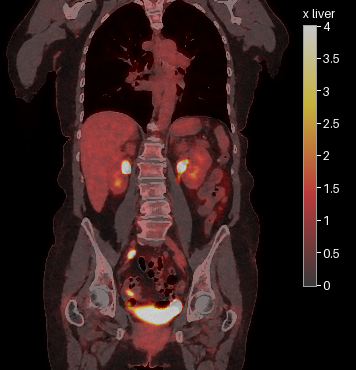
18F-FDG PET/CT, coronal reformat; PET fused with CT.
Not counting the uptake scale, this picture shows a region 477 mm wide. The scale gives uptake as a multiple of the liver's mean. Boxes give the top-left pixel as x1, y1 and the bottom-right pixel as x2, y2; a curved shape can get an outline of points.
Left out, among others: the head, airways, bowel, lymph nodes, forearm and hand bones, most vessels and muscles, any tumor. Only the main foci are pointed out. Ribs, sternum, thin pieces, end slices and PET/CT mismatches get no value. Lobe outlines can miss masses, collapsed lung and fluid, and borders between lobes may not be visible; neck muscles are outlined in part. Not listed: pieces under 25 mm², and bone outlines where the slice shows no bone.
The plane lies in the middle of the trunk.
Outlined structures:
Left adrenal gland: x1=170 y1=136 x2=174 y2=141
Right adrenal gland: x1=129 y1=129 x2=138 y2=138
Urinary bladder: x1=154 y1=306 x2=178 y2=324; peak above 4 times the liver's mean, the top of the scale
Left kidney: x1=176 y1=141 x2=211 y2=188; mean uptake 1.2 times the liver's
Right kidney: x1=107 y1=149 x2=127 y2=193 and x1=125 y1=142 x2=134 y2=154; mean uptake 1.4 times the liver's
Liver: x1=79 y1=110 x2=136 y2=211; here 1.0 times the whole liver's mean
Left lower lobe: x1=172 y1=67 x2=230 y2=126 and x1=178 y1=86 x2=181 y2=90; mean uptake 0.1 times the liver's
Right lower lobe: x1=84 y1=67 x2=152 y2=129 and x1=149 y1=55 x2=151 y2=59; mean uptake 0.1 times the liver's
Left upper lobe: x1=161 y1=0 x2=225 y2=79; mean uptake 0.1 times the liver's
Right upper lobe: x1=84 y1=2 x2=151 y2=79; mean uptake 0.1 times the liver's
Pancreas: x1=197 y1=140 x2=208 y2=146
Spleen: x1=214 y1=125 x2=229 y2=148
Stomach: x1=172 y1=116 x2=201 y2=134; mean uptake 0.9 times the liver's
Left atrium: x1=148 y1=80 x2=163 y2=90
Aorta: x1=158 y1=40 x2=175 y2=129; mean uptake 0.8 times the liver's
Left iliac vein: outline 165,236 170,237 177,245 177,248 182,252 186,264 185,266 181,265 180,261 176,258 175,252 165,244; mean uptake 0.8 times the liver's
Right iliac vein: x1=128 y1=240 x2=135 y2=251
Pulmonary artery: x1=173 y1=54 x2=190 y2=65; mean uptake 0.9 times the liver's
Left gluteus maximus: x1=216 y1=339 x2=231 y2=364 and x1=236 y1=290 x2=238 y2=304; mean uptake 0.2 times the liver's
Right gluteus maximus: x1=67 y1=335 x2=80 y2=359 and x1=66 y1=280 x2=67 y2=288; mean uptake 0.2 times the liver's
Left gluteus medius: x1=216 y1=237 x2=236 y2=306; mean uptake 0.2 times the liver's
Right gluteus medius: x1=67 y1=230 x2=88 y2=299; mean uptake 0.2 times the liver's
Left gluteus minimus: x1=209 y1=257 x2=222 y2=305
Right gluteus minimus: outline 89,249 91,249 95,257 93,278 83,296 75,299 74,297 82,289 89,273; mean uptake 0.2 times the liver's
Left psoas: x1=166 y1=164 x2=190 y2=254; mean uptake 0.2 times the liver's
Left iliopsoas: x1=189 y1=240 x2=212 y2=268; mean uptake 0.2 times the liver's
Right psoas: x1=115 y1=166 x2=136 y2=244; mean uptake 0.2 times the liver's
Right iliopsoas: x1=96 y1=234 x2=118 y2=265; mean uptake 0.2 times the liver's
Left ilium and acetabulum: outline 223,224 228,227 229,234 216,246 209,265 209,280 211,289 214,292 214,298 211,300 201,298 194,301 192,305 202,312 202,316 197,319 187,320 187,302 189,301 189,291 191,290 194,271 209,253 217,231; mean uptake 0.4 times the liver's
Left inferior pubic (ischiopubic) ramus: x1=175 y1=330 x2=182 y2=341
Right ilium and acetabulum: outline 85,216 89,220 92,235 97,242 99,250 110,265 114,289 113,315 101,313 101,307 107,303 106,297 100,291 90,290 89,288 95,276 96,255 91,241 81,224; mean uptake 0.4 times the liver's
Right inferior pubic (ischiopubic) ramus: x1=116 y1=327 x2=124 y2=338
Left femur: x1=195 y1=295 x2=214 y2=313 and x1=222 y1=310 x2=235 y2=330; mean uptake 0.1 times the liver's
Right femur: x1=65 y1=299 x2=83 y2=325 and x1=87 y1=289 x2=108 y2=306; mean uptake 0.1 times the liver's
Left scapula: outline 216,0 236,0 232,5 232,13 240,17 239,23 231,20 230,10 225,2
Right scapula: x1=63 y1=0 x2=87 y2=18; mean uptake 0.4 times the liver's
Vertebrae (parts of 9 levels): x1=144 y1=0 x2=163 y2=10 and x1=147 y1=11 x2=161 y2=24 and x1=153 y1=25 x2=160 y2=28 and x1=150 y1=126 x2=153 y2=129 and x1=148 y1=136 x2=157 y2=139 and x1=139 y1=142 x2=164 y2=159 and x1=138 y1=162 x2=164 y2=178 and x1=139 y1=182 x2=165 y2=199 and x1=140 y1=200 x2=169 y2=218 and x1=138 y1=220 x2=171 y2=239; mean uptake 0.7 times the liver's
Right ribs: x1=135 y1=0 x2=141 y2=4 and x1=101 y1=15 x2=107 y2=21 and x1=89 y1=31 x2=93 y2=38 and x1=84 y1=46 x2=88 y2=53 and x1=81 y1=62 x2=83 y2=70 and x1=80 y1=79 x2=83 y2=86 and x1=80 y1=94 x2=83 y2=101 and x1=80 y1=111 x2=83 y2=120 and x1=77 y1=130 x2=79 y2=138 and x1=76 y1=152 x2=78 y2=161
Left ribs: x1=168 y1=0 x2=175 y2=1 and x1=194 y1=5 x2=204 y2=11 and x1=213 y1=21 x2=218 y2=28 and x1=222 y1=36 x2=226 y2=43 and x1=225 y1=52 x2=229 y2=60 and x1=227 y1=69 x2=230 y2=75 and x1=227 y1=84 x2=228 y2=94 and x1=227 y1=104 x2=229 y2=114 and x1=230 y1=125 x2=233 y2=131 and x1=233 y1=145 x2=236 y2=153 and x1=230 y1=170 x2=232 y2=173
On PET there is increased uptake at x1=126 y1=299 x2=182 y2=324, in or next to the urinary bladder (peak above 4 times the liver's mean, the top of the scale). On PET there is increased uptake at x1=176 y1=159 x2=188 y2=178 and x1=191 y1=171 x2=194 y2=176, in or next to the left kidney (brightest of these: peak above 4 times the liver's mean, the top of the scale). Increased uptake in or close to the right kidney lies at x1=115 y1=180 x2=119 y2=184 and x1=122 y1=160 x2=130 y2=173; highest among them: peak above 4 times the liver's mean, the top of the scale. The bladder's area of uptake on PET is larger than its outline on the CT.
There is increased uptake outside the named organs at x1=127 y1=250 x2=135 y2=258 (peak above 4 times the liver's mean, the top of the scale). Uptake is also increased at x1=126 y1=290 x2=133 y2=295 (peak above 4 times the liver's mean, the top of the scale).